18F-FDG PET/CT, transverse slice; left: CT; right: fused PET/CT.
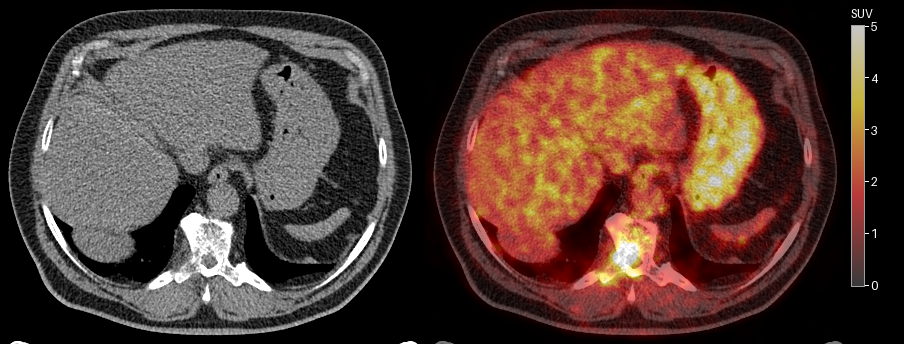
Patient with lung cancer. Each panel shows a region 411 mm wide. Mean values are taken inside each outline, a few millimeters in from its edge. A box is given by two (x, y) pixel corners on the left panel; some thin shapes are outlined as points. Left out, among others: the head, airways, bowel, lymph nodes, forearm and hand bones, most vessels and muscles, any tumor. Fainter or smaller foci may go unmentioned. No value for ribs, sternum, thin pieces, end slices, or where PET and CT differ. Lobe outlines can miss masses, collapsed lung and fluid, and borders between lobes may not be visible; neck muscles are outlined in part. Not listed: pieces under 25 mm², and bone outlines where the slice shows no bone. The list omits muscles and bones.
Lower chest and upper abdomen.
| Structure | Location | Uptake |
|---|---|---|
| liver | (46, 40)-(268, 262) | mean SUV 2.4 |
| lower lobe of the left lung | outline (249, 200) (256, 211) (263, 245) (274, 257) (291, 265) (325, 265) (328, 270) (312, 271) (290, 281) (269, 281) (260, 276) (249, 262) (244, 244) (248, 233) | mean SUV 0.8, well below the liver |
| lower lobe of the right lung | outline (181, 186) (190, 186) (193, 196) (173, 229) (170, 256) (154, 276) (147, 281) (126, 281) (114, 274) (97, 273) (81, 261) (80, 255) (98, 265) (116, 266) (130, 262) (138, 253) (138, 234) (157, 221) and (57, 220)-(70, 240) | mean SUV 0.7, well below the liver |
| spleen | (284, 208)-(350, 241) | mean SUV 1.4, below the liver |
| stomach with its contents | (252, 61)-(339, 210) | mean SUV 3.6; within 1 cm of its outline or inside it: peak above the display maximum of SUV 5 |
| aorta | (208, 183)-(239, 216) | mean SUV 2.2, similar to the liver |
| IVC | (178, 149)-(208, 173) | mean SUV 2.6, similar to the liver |
A focus of increased uptake lies at the edge of the spine, at (187, 238)-(214, 276); peak above the display maximum of SUV 5.